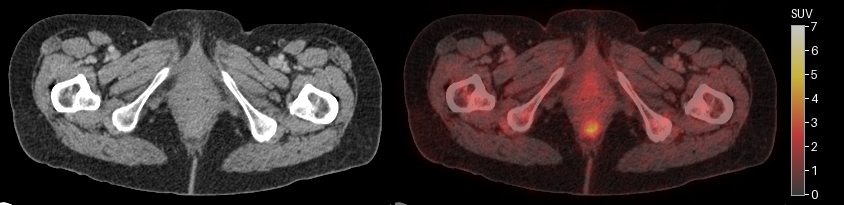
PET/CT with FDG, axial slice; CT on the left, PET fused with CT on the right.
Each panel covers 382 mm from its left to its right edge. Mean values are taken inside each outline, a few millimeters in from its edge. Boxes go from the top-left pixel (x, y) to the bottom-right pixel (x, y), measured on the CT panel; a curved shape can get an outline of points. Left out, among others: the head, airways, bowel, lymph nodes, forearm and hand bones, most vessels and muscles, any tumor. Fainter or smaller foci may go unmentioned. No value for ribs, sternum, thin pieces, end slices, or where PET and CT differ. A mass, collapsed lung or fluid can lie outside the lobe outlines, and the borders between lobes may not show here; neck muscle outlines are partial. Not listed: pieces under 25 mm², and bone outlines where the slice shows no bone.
Pelvis.
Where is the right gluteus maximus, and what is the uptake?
At (54, 122) to (164, 164); SUVmean about 0.6.
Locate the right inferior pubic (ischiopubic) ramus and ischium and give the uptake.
Outline (165, 68) (168, 68) (167, 76) (148, 95) (132, 130) (119, 130) (112, 122) (114, 111) (135, 102); SUVmean about 1.6.
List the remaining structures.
Left gluteus maximus: (225, 131) to (336, 173); SUVmean about 0.7
Left femur: (290, 84) to (338, 123); SUVmean about 1.3
Left inferior pubic (ischiopubic) ramus and ischium: outline (222, 71) (232, 78) (249, 105) (276, 123) (275, 131) (267, 141) (254, 137) (245, 111) (220, 77); SUVmean about 1.6
Left iliopsoas: (296, 77) to (309, 85)
Right iliopsoas: (83, 71) to (90, 76)
Right femur: (51, 74) to (99, 112); SUVmean about 1.3